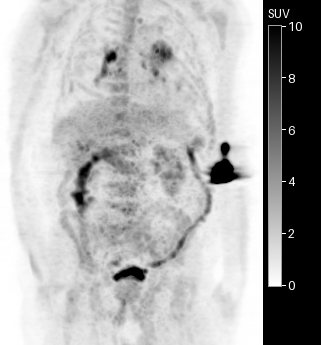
MIP of an FDG PET scan, right anterior oblique view, rotated 25°, from the shoulders to the upper thighs; darker means more uptake.
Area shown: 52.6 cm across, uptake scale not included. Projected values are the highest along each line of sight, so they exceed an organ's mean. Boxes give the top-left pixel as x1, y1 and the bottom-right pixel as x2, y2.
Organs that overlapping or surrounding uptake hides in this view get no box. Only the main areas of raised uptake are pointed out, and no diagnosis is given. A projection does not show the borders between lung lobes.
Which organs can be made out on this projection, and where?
From top to bottom:
Right kidney: x1=65 y1=131 x2=107 y2=188; peak SUV 6.4 in this picture
Left kidney: x1=149 y1=142 x2=194 y2=203; peak SUV 5.9 in this picture
Urinary bladder: x1=109 y1=263 x2=150 y2=290; peak above SUV 10, the top of the scale
Increased uptake in the left arm or shoulder covers x1=204 y1=142 x2=247 y2=185 (peak above SUV 10, the top of the scale). An area of increased uptake lies in the right lung field, in or next to the right upper lobe, covering x1=94 y1=45 x2=119 y2=85; peak above SUV 10, the top of the scale. An area of increased uptake lies in the chest, left of the midline, covering x1=147 y1=40 x2=175 y2=77; peak SUV 8.8 in this picture. There is a focus of increased uptake in the chest, right of the midline (peak SUV 6.4 in this picture), at x1=117 y1=66 x2=122 y2=73. There is a focus of increased uptake in the chest, left of the midline (peak SUV 5.5 in this picture), at x1=140 y1=59 x2=147 y2=70. There is a focus of increased uptake in the chest, left of the midline (peak SUV 4.9 in this picture), at x1=148 y1=75 x2=167 y2=86.
Further increased uptake at x1=147 y1=187 x2=212 y2=268, x1=151 y1=161 x2=161 y2=174, x1=190 y1=137 x2=201 y2=147 and x1=117 y1=297 x2=127 y2=309 (highest among them: peak SUV 8.1 in this picture) lies outside the named organs, though on this projection it may overlap them. There is also increased uptake at x1=69 y1=159 x2=94 y2=219 and x1=90 y1=145 x2=129 y2=174 on this projection (highest among them: peak above SUV 10, the top of the scale).